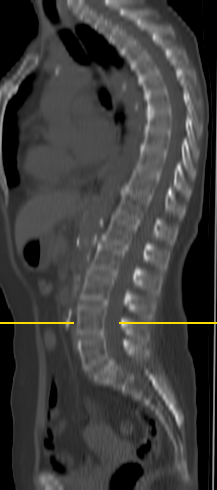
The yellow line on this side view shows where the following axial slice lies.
Level: L4.
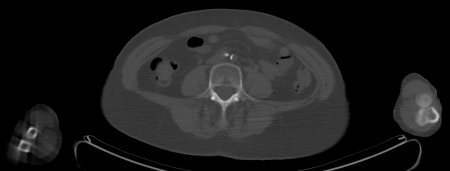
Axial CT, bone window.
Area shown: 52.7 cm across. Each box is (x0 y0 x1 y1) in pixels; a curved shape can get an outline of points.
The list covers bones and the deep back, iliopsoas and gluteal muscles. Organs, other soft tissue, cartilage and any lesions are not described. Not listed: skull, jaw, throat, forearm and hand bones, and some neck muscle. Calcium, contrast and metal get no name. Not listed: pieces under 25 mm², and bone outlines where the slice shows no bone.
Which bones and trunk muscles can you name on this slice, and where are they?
| Structure | Location |
|---|---|
| L4 | outline 223,63 240,69 242,89 256,100 247,98 232,101 225,108 223,117 222,107 217,101 209,96 198,97 209,86 211,69 |
| left paraspinal muscles | (228 104 272 137) |
| right paraspinal muscles | (173 101 218 136) |
| left psoas muscle | (246 68 269 96) |
| right psoas muscle | (183 66 205 94) |